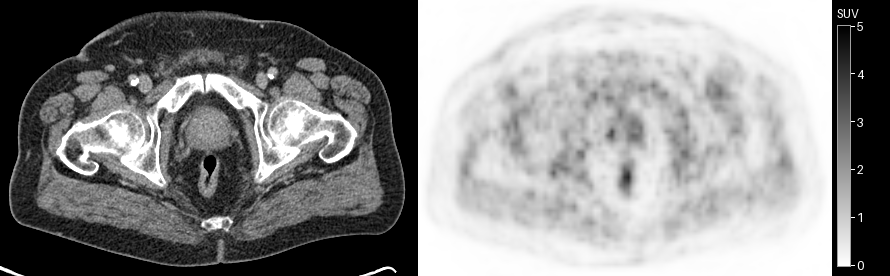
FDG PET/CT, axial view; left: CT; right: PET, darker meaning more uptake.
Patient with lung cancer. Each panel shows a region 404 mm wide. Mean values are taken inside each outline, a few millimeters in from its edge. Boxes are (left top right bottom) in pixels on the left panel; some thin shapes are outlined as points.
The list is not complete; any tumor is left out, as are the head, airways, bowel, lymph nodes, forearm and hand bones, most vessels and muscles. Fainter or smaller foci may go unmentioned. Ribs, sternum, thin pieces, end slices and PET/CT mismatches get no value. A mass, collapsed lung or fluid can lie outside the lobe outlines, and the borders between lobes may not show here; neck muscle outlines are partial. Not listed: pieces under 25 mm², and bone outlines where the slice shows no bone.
Pelvic level.
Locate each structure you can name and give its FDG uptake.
Left femoral artery: (267 68 277 79). Right femoral artery: (129 75 137 85). The left femoral vein is at (255 72 268 88). Right femoral vein: (138 75 151 91). Left gluteus maximus, (239 155 377 237), SUVmean 1.2. Right gluteus maximus (42 172 194 244): SUVmean 1.2. The left iliopsoas is at (283 74 322 105), SUVmean 1.9. Right iliopsoas, (93 86 125 110), SUVmean 1.3. Left hip bone, outline 209,74 231,78 239,88 266,103 261,121 263,130 298,149 291,160 275,168 261,182 255,180 259,167 255,115 248,107 236,108 215,91 207,91, SUVmean 1.7. Right acetabulum, ischium and pubic bone outline 190,75 200,75 200,90 190,94 175,111 158,109 158,168 165,180 161,187 143,174 130,170 122,163 121,157 150,139 152,129 147,112 155,110 156,104 178,78: SUVmean 1.8. Coccyx or lowest sacrum at (202 217 231 230). Left femur, (268 100 356 162), SUVmean 0.9. Right femur, (56 110 145 174), SUVmean 1.1.